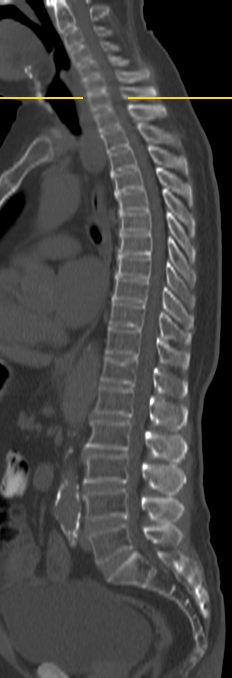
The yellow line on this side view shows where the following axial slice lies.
Level: C7.
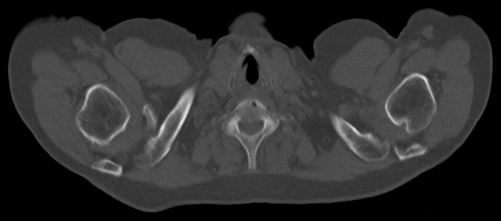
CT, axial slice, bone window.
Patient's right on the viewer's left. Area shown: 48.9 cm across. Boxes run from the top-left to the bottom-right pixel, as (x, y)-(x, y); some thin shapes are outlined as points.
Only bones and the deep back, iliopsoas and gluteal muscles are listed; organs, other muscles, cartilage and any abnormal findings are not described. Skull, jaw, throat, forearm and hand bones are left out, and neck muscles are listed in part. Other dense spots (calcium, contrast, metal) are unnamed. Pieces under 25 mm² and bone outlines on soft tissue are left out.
[{"structure": "C7", "location": "outline (244, 100) (258, 100) (266, 106) (270, 117) (273, 114) (292, 115) (292, 119) (280, 119) (275, 130) (259, 141) (255, 168) (248, 168) (247, 151) (235, 136) (225, 133) (222, 121) (211, 122) (214, 117) (230, 114)"}, {"structure": "left clavicle", "location": "(331, 115)-(387, 160)"}, {"structure": "right clavicle", "location": "outline (190, 87) (194, 89) (191, 104) (169, 149) (151, 163) (145, 153) (146, 139) (157, 132)"}, {"structure": "left humerus", "location": "(384, 72)-(436, 134)"}, {"structure": "right humerus", "location": "(76, 83)-(130, 145)"}, {"structure": "left scapula", "location": "(394, 143)-(425, 160)"}, {"structure": "right scapula", "location": "(93, 159)-(121, 176) and (143, 105)-(156, 136)"}, {"structure": "left paraspinal muscles (part)", "location": "(260, 138)-(290, 170)"}, {"structure": "right paraspinal muscles (part)", "location": "(213, 138)-(241, 168)"}]